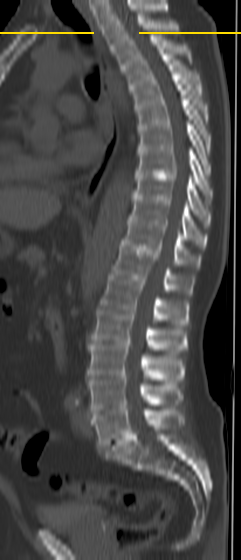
Sagittal CT along the spine; the yellow line, broken over the vertebra, marks the level of the next picture.
The line crosses the T2 vertebral body.
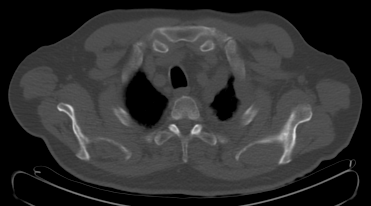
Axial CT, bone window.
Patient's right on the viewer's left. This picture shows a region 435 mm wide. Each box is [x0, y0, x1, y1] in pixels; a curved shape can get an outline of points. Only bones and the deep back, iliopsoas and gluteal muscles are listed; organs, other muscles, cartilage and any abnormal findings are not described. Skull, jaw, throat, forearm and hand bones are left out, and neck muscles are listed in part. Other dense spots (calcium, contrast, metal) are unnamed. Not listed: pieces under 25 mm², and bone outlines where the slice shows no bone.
On this slice:
T2 vertebra: [171, 96, 199, 119] and [182, 141, 186, 161]
Part of T3: [191, 124, 215, 144] and [155, 124, 178, 144]
Left 1st rib: [225, 40, 244, 78]
Left 2nd rib: [241, 106, 256, 125]
Left 3rd rib: [217, 136, 225, 142]
Right 1st rib: [122, 47, 142, 83]
Right 2nd rib: [114, 108, 129, 125]
Right 3rd rib: [146, 136, 151, 140]
Sternum: [158, 25, 209, 42]
Left clavicle: [199, 38, 216, 51]
Right clavicle: [151, 38, 168, 52]
Left scapula: outline 300,104 309,105 312,114 308,121 296,127 296,143 287,162 279,163 283,149 275,141 252,144 237,157 250,143 275,134 292,108
Right scapula: outline 61,102 74,108 78,122 88,137 101,136 114,140 128,150 129,156 114,143 101,139 87,144 88,159 80,158 77,155 79,144 71,119 57,108
Left deep back muscles: [189, 139, 214, 164]
Right deep back muscles: [154, 137, 179, 161]